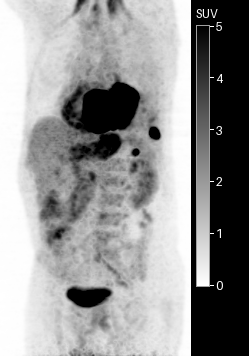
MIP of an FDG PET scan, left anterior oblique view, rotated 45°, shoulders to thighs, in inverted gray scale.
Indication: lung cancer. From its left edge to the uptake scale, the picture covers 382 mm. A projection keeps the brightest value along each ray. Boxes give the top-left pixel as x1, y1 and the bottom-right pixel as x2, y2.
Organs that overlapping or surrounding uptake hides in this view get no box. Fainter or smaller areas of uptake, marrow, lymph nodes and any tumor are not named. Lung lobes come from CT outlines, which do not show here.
| Structure | Location | Uptake |
|---|---|---|
| heart | x1=54 y1=79 x2=124 y2=136 | peak over SUV 5, where the scale ends |
| liver | x1=24 y1=115 x2=107 y2=209 | projected value about SUV 2.3 |
| stomach | x1=46 y1=126 x2=124 y2=188 | peak over SUV 5, where the scale ends |
| left kidney | x1=121 y1=154 x2=158 y2=215 | peak SUV 4.6 in this picture |
| right kidney | x1=57 y1=170 x2=100 y2=227 | peak SUV 4.6 in this picture |
| urinary bladder | x1=64 y1=284 x2=114 y2=314 | peak over SUV 5, where the scale ends |
An area of increased uptake lies in the chest, left of the midline, covering x1=105 y1=73 x2=145 y2=130; peak over SUV 5, where the scale ends. Focal uptake in the lower chest or upper abdomen, left of the midline, at x1=148 y1=125 x2=161 y2=140: peak over SUV 5, where the scale ends. Focal uptake in the lower neck, right of the midline, at x1=72 y1=0 x2=88 y2=14: peak SUV 4.6 in this picture. Focal uptake in the lower neck, left of the midline, at x1=105 y1=0 x2=123 y2=15: peak SUV 4.3 in this picture. There is a focus of increased uptake over the left thyroid lobe (peak SUV 3.9 in this picture), at x1=91 y1=2 x2=100 y2=17.
Further increased uptake at x1=52 y1=227 x2=65 y2=239 (peak over SUV 5, where the scale ends) lies outside the named organs, though on this projection it may overlap them. There is also increased uptake at x1=131 y1=148 x2=140 y2=156 and x1=47 y1=198 x2=56 y2=204 on this projection (brightest of these: peak over SUV 5, where the scale ends).